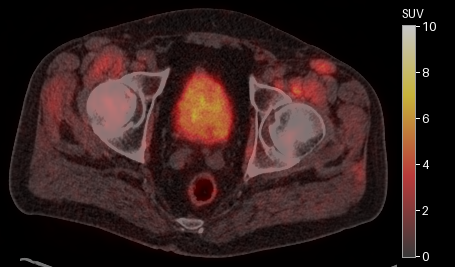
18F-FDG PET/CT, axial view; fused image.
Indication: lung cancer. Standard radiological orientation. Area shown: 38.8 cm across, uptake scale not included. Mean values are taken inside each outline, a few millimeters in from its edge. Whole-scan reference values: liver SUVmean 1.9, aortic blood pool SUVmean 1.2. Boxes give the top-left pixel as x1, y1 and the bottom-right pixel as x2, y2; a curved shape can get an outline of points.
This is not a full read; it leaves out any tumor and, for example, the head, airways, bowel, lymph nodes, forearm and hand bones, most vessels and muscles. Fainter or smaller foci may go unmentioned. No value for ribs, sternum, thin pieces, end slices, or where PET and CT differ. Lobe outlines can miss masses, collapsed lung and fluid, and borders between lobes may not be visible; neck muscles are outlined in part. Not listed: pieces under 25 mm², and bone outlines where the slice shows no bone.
The slice passes through the pelvis.
| Structure | Location | Uptake |
|---|---|---|
| bladder | x1=177 y1=68 x2=230 y2=143 | SUV up to 6.7 here |
| left external iliac or femoral artery | x1=276 y1=67 x2=284 y2=76 | - |
| right external iliac or femoral artery | x1=136 y1=50 x2=144 y2=59 | - |
| left external iliac or femoral vein | x1=262 y1=67 x2=275 y2=82 | - |
| right external iliac or femoral vein | x1=145 y1=55 x2=155 y2=68 | - |
| left gluteus maximus | x1=213 y1=172 x2=363 y2=239 | mean SUV 0.8 |
| right gluteus maximus | x1=31 y1=147 x2=161 y2=229 | mean SUV 0.6 |
| left gluteus medius | x1=325 y1=150 x2=351 y2=176 | - |
| right gluteus medius | x1=41 y1=87 x2=70 y2=151 | mean SUV 1.4 |
| left gluteus minimus | x1=316 y1=130 x2=340 y2=162 | - |
| right gluteus minimus | outline 68,90 70,108 95,138 93,146 79,142 65,122 64,100 | mean SUV 1.1 |
| left iliopsoas muscle | x1=284 y1=73 x2=324 y2=97 | mean SUV 2.3 away from the focus |
| right iliopsoas muscle | x1=93 y1=46 x2=130 y2=71 | mean SUV 1.9 |
| left pelvic bone around the acetabulum | x1=245 y1=76 x2=299 y2=179 | mean SUV 0.9 |
| right pelvic bone around the acetabulum | x1=94 y1=68 x2=168 y2=162 | mean SUV 0.7 |
| sacrum | x1=177 y1=218 x2=202 y2=231 | - |
| left femur | x1=269 y1=102 x2=325 y2=158 | mean SUV 0.6 |
| right femur | x1=86 y1=82 x2=136 y2=128 | mean SUV 1.4 |
There is a focus of increased uptake in the left iliopsoas muscle (SUV up to 4.9 here), at x1=293 y1=88 x2=300 y2=93.